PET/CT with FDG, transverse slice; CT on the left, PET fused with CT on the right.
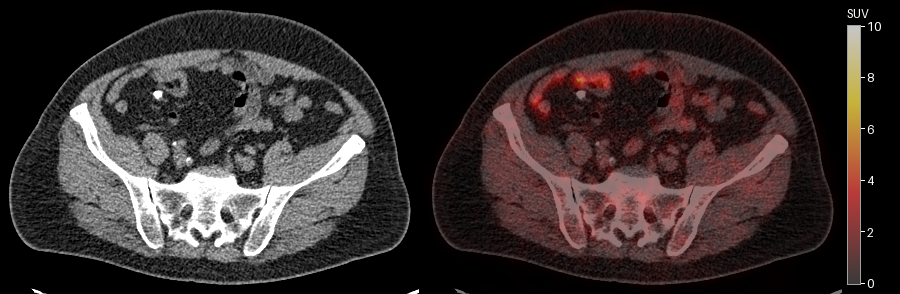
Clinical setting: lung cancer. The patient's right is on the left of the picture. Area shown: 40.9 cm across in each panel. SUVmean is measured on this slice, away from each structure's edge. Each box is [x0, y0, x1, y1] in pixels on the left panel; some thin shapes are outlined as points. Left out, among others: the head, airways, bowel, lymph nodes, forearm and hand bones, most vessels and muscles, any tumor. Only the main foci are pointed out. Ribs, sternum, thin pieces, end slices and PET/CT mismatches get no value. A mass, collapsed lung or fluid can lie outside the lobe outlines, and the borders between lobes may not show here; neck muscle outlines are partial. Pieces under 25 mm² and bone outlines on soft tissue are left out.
Pelvic level.
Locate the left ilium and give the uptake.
Outline 353,134 363,140 363,148 350,156 338,170 297,188 281,208 269,241 255,255 247,255 245,243 267,204 271,188 292,185 317,171 344,150; SUVmean 1.2.
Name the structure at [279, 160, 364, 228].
Left gluteus medius, SUVmean 1.0.
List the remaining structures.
Right iliac vein: [173, 148, 186, 165]
Left iliac vein: [237, 155, 255, 170]
Right iliac artery: [171, 140, 184, 147]
Left gluteus minimus: [331, 171, 343, 178]
Sacrum: [150, 172, 267, 252]; SUVmean 1.3
Right iliopsoas: [94, 117, 167, 174]; SUVmean 0.9
Left gluteus maximus: [267, 222, 332, 258]; SUVmean 0.8
Right deep back muscles: [170, 240, 196, 256]; SUVmean 0.8
Left iliac artery: [245, 146, 256, 153]
Right gluteus maximus: [70, 202, 141, 250]; SUVmean 0.9
Right gluteus minimus: outline 71,125 78,126 87,147 109,173 100,170 77,150
Left iliopsoas: [264, 128, 346, 184]; SUVmean 1.1
Left deep back muscles: [211, 246, 236, 261]
Right ilium: outline 80,103 86,103 99,142 110,158 131,174 150,179 147,191 155,206 161,232 158,247 150,247 137,230 133,202 124,180 91,151 84,129 71,116 71,109; SUVmean 1.2
Right gluteus medius: [57, 135, 132, 216]; SUVmean 1.0
There is increased uptake outside the named organs at [152, 77, 160, 83] (peak SUV 5.4 in this picture).